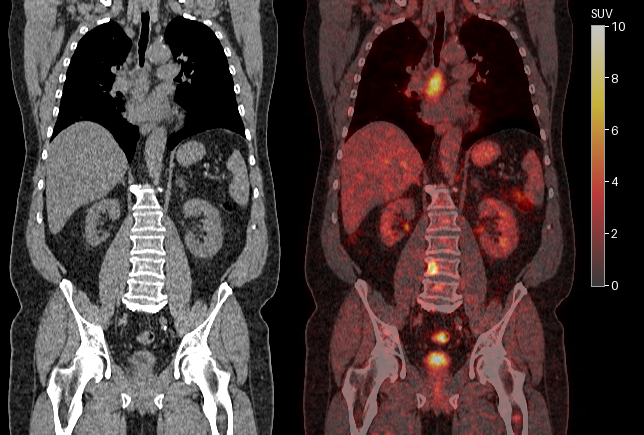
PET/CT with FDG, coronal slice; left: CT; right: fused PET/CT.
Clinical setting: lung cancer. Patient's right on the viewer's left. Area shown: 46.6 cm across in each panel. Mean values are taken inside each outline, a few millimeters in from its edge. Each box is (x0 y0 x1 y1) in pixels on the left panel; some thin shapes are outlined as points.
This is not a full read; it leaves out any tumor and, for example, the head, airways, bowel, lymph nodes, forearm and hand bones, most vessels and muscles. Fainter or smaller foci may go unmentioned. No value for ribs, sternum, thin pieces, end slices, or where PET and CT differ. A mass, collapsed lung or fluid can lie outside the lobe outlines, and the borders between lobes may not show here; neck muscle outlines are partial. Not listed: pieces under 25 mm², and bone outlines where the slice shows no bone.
The plane lies in the middle of the trunk.
Left adrenal gland at (176 176 185 188). Right adrenal gland at (118 178 123 185). The urinary bladder is at (129 351 155 370), peak above SUV 10, the top of the scale. The left kidney is at (182 197 222 256), SUVmean 2.8. Right kidney (85 199 120 245): SUVmean 2.6. The liver is at (45 122 127 233), SUVmean 2.3. Left lower lobe (167 75 244 149): SUVmean 0.4. Right lower lobe (53 92 137 160): SUVmean 0.5. Right middle lobe (63 77 111 98): SUVmean 0.5. Left upper lobe (165 17 230 100): SUVmean 0.5. The right upper lobe is at (67 22 130 81), SUVmean 0.5. Spleen (226 150 248 203): SUVmean 1.9. The stomach is at (176 141 204 166), SUVmean 3.4. The left thyroid lobe is at (150 0 156 21). The right thyroid lobe is at (133 2 139 23). Left atrium (132 92 169 119): SUVmean 1.4. Aorta, (145 127 166 183) and (148 45 169 61), SUVmean 1.8. The portal and splenic vein is at (208 174 213 177). The pulmonary artery is at (158 66 177 78) and (114 79 130 89), SUVmean 1.5. Left gluteus medius (220 294 246 363): SUVmean 1.2. Right gluteus medius, (35 289 66 378), SUVmean 1.3. The left gluteus minimus is at (209 317 225 366), SUVmean 1.2. Right gluteus minimus, (57 313 79 365), SUVmean 1.4. Left iliopsoas, (163 217 216 333), SUVmean 1.2. Right iliopsoas, outline 126,216 130,216 131,226 128,231 129,250 127,256 129,263 122,290 117,294 105,320 88,320 77,308 76,292 84,292 89,301 94,304 101,301 100,279 102,266 106,260 109,246, SUVmean 1.2. Left ilium and acetabulum, outline 224,281 228,285 230,293 218,307 213,320 209,324 205,339 209,357 191,355 183,363 181,361 178,364 178,378 175,378 174,362 182,337 204,321 212,312 214,306 217,305 219,287, SUVmean 1.2. The left inferior pubic (ischiopubic) ramus is at (154 394 162 408). The right ilium and acetabulum are at outline 62,279 70,281 73,303 80,314 88,321 98,324 101,328 103,344 108,354 110,371 108,378 104,376 106,369 97,359 89,355 78,355 76,353 81,344 80,330 76,317 59,286, SUVmean 1.4. The right inferior pubic (ischiopubic) ramus is at (121 394 129 408). Sacrum (125 300 159 312): SUVmean 1.5. Left clavicle: (179 0 184 3). Right clavicle: (101 0 109 5). The left femur is at (182 352 231 434), SUVmean 1.0. The right femur is at (47 352 102 434), SUVmean 0.9. The vertebrae (parts of five levels) are at (130 187 159 207) and (132 212 164 230) and (130 236 164 254) and (129 257 164 276) and (124 279 166 299), SUVmean 2.1 away from the focus. Right ribs: (98 19 108 23) and (80 28 87 33) and (71 43 75 48) and (63 58 69 65) and (59 75 64 81) and (56 90 61 96) and (53 107 58 115) and (47 127 51 136) and (43 150 45 158) and (38 180 42 188) and (37 212 40 222). Left ribs at (184 15 194 20) and (203 21 211 25) and (215 32 221 38) and (224 49 230 55) and (229 66 234 74) and (234 84 238 93) and (238 105 242 115) and (245 129 249 138) and (250 156 254 164) and (254 187 256 196).
Increased uptake in or close to the left kidney lies at (182 227 188 231), (205 212 211 215) and (205 238 211 246); highest among them: peak SUV 5.2 in this picture. On PET there is increased uptake at (92 231 95 233) and (109 223 112 230), in or next to the right kidney (highest among them: peak SUV 6.3 in this picture).
A focus of increased uptake lies in the spine, at (132 261 143 273); peak SUV 9.3 in this picture. Focal uptake in the chest, near the midline, at (128 69 148 96): peak SUV 8.5 in this picture.
Further areas of uptake in the abdomen or pelvis: (139 332 152 342) and (220 191 230 200); brightest of these: peak above SUV 10, the top of the scale.